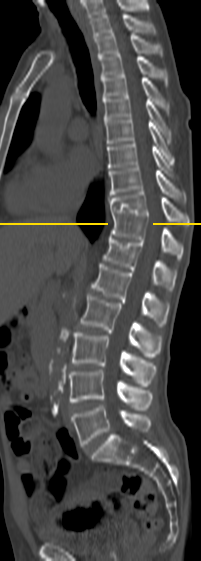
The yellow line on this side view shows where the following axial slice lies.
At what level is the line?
The line runs through the body of T11.
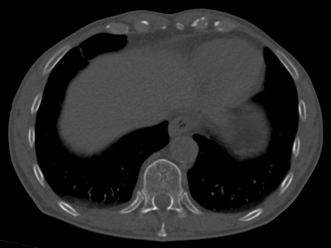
Axial CT, bone window.
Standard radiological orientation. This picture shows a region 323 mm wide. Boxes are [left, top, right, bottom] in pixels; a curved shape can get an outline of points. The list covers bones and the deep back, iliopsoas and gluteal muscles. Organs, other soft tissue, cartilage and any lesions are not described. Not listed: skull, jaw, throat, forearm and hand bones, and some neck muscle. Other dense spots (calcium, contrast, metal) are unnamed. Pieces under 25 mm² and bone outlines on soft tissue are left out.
[{"structure": "part of T10", "location": "[157, 222, 166, 235]"}, {"structure": "T11", "location": "[140, 159, 184, 215]"}, {"structure": "left rib 6", "location": "[277, 53, 298, 80]"}, {"structure": "left rib 7", "location": "[299, 101, 306, 120]"}, {"structure": "left rib 8", "location": "[293, 138, 298, 157]"}, {"structure": "left rib 9", "location": "[279, 173, 292, 194]"}, {"structure": "left rib 10", "location": "[239, 208, 261, 220]"}, {"structure": "left rib 11", "location": "[182, 192, 199, 213]"}, {"structure": "right rib 6", "location": "[43, 47, 67, 74]"}, {"structure": "right rib 7", "location": "[31, 95, 41, 114]"}, {"structure": "right rib 8", "location": "[28, 128, 33, 147]"}, {"structure": "right rib 9", "location": "[34, 165, 44, 186]"}, {"structure": "right rib 10", "location": "[59, 202, 78, 215]"}, {"structure": "right rib 11", "location": "[120, 192, 142, 212]"}, {"structure": "left paraspinal muscles", "location": "[168, 216, 224, 232]"}, {"structure": "right paraspinal muscles", "location": "[110, 215, 158, 231]"}]